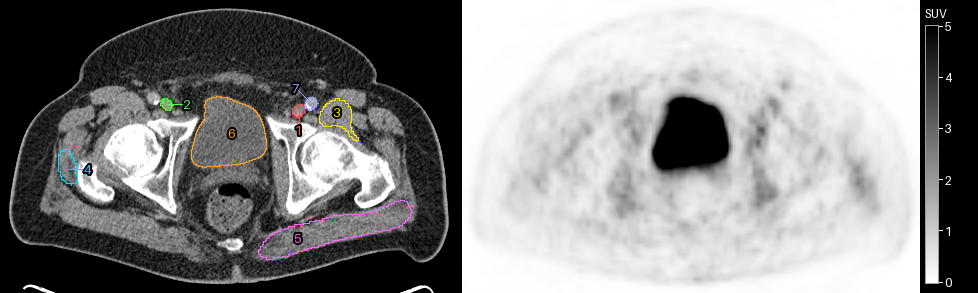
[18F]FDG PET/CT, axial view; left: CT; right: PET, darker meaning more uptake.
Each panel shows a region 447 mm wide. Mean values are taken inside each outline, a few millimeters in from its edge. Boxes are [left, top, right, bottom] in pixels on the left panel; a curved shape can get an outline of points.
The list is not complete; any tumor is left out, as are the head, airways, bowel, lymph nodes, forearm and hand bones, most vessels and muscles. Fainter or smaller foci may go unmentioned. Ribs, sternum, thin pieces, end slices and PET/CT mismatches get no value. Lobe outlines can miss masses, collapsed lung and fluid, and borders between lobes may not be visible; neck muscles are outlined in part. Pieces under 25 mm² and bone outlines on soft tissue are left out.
The slice passes through the pelvis.
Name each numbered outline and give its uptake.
1: left external iliac or femoral vein
2: right external iliac or femoral vein
3: left iliopsoas, SUVmean 0.7
4: right gluteus medius, SUVmean 0.9
5: left gluteus maximus, SUVmean 0.7
6: urinary bladder, peak above SUV 5, the top of the scale
7: left external iliac or femoral artery
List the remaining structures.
Right external iliac or femoral artery: [148, 92, 159, 103]
Right gluteus maximus: outline 55,194 70,195 100,211 142,215 181,229 201,244 205,256 201,260 192,260 130,237 78,225 52,210; SUVmean 0.8
Right iliopsoas: [108, 91, 147, 116]; SUVmean 0.8
Left acetabulum, superior pubic ramus and ischium: outline 266,117 278,123 308,124 314,129 313,137 297,144 294,160 300,171 331,186 299,213 289,213 286,208 288,154 285,144 272,133; SUVmean 1.9
Right hip bone around the acetabulum: outline 160,118 177,123 197,118 193,131 179,143 174,155 171,172 173,213 125,182 129,175 153,167 160,152 156,166 161,166 165,160 168,151 165,138 146,128 148,121; SUVmean 1.5
Coccyx or lowest sacrum: [223, 240, 242, 250]
Left femur: [301, 131, 394, 207]; SUVmean 0.7
Right femur: [103, 124, 161, 177] and [77, 162, 112, 200]; SUVmean 0.7